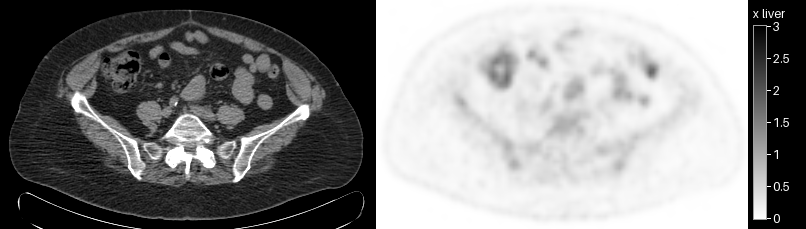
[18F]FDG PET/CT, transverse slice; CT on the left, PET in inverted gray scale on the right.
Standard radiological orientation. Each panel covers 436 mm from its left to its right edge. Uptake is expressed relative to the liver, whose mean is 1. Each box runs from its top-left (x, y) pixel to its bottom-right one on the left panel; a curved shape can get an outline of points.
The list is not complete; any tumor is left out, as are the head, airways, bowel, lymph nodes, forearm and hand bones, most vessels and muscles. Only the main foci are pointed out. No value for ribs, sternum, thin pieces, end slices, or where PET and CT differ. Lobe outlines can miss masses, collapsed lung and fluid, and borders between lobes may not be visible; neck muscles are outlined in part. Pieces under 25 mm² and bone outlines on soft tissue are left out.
Level of the iliac crests.
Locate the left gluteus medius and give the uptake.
At (254, 121) to (303, 161); about 0.2 x liver.
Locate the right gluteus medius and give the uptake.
Outline (77, 116) (91, 120) (109, 133) (122, 149) (125, 160) (119, 161) (91, 141) (76, 122); about 0.3 x liver.
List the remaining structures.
Left paraspinal muscles: (194, 166) to (229, 184); about 0.3 x liver
Right iliac bone: outline (76, 92) (85, 98) (92, 111) (107, 125) (135, 141) (144, 164) (139, 179) (129, 169) (127, 155) (116, 137) (100, 123) (73, 107) (71, 97); about 0.7 x liver
Vertebra: (165, 115) to (209, 144) and (181, 156) to (190, 172); about 0.8 x liver
Left psoas muscle: (216, 106) to (242, 124); about 0.3 x liver
Right iliac artery: (169, 97) to (177, 106)
Right iliac vein: (162, 107) to (171, 117)
Right iliacus muscle: (102, 116) to (128, 134)
Right psoas muscle: (138, 102) to (160, 126); about 0.4 x liver
Left gluteus maximus: (260, 161) to (273, 170)
Left iliac vein: (191, 106) to (213, 120)
Left iliac bone: outline (302, 105) (308, 105) (307, 117) (287, 125) (261, 142) (251, 156) (249, 168) (239, 180) (234, 181) (233, 167) (241, 149) (241, 140) (272, 129); about 0.6 x liver
Right gluteus maximus: (114, 167) to (124, 173)
Right paraspinal muscles: (147, 163) to (183, 185); about 0.4 x liver
Left iliopsoas muscle: (249, 126) to (265, 134)
Sacrum: (143, 143) to (160, 159) and (218, 141) to (235, 157) and (168, 148) to (187, 160) and (197, 148) to (212, 160)